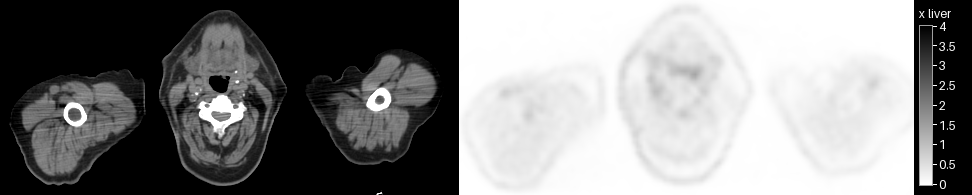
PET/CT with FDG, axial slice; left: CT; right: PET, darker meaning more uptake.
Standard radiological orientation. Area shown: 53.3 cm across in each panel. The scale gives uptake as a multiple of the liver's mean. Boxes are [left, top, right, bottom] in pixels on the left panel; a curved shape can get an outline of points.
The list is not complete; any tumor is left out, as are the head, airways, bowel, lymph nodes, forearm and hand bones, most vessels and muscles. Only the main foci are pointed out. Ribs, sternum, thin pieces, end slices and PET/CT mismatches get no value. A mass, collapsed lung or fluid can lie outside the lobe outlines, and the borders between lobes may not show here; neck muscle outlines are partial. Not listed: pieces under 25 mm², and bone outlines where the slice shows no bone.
Upper neck.
Outlined structures:
- Left humerus: [367, 88, 390, 111]; mean uptake 0.3 times the liver's
- Right humerus: [64, 102, 85, 126]; mean uptake 0.5 times the liver's
- Cervical vertebra: [198, 97, 245, 136]